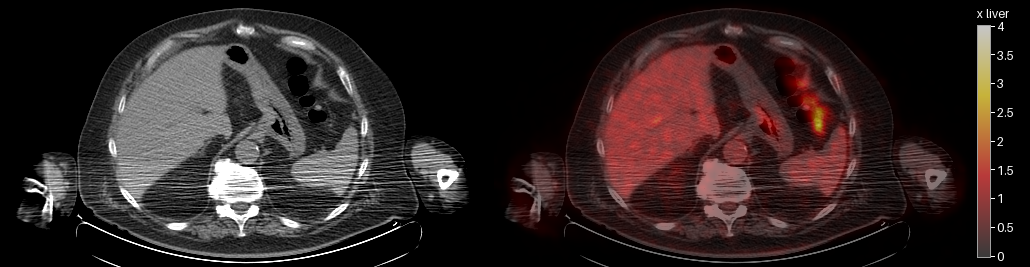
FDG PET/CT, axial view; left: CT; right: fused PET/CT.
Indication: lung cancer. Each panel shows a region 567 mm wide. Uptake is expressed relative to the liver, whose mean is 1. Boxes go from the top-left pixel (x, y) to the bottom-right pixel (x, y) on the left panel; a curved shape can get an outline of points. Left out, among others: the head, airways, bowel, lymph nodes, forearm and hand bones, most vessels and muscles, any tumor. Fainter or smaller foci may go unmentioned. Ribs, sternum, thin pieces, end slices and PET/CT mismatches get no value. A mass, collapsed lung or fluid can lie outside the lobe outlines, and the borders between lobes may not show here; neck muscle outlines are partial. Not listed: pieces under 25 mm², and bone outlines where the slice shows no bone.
Abdomen.
Anatomy and uptake:
Right adrenal gland: (196, 140) to (210, 157)
Liver: (116, 46) to (232, 197); mean uptake on this slice 1.0 times the whole liver's mean
Spleen: (290, 126) to (357, 196); mean uptake 0.8 times the liver's
Stomach: outline (230, 44) (242, 44) (250, 49) (288, 102) (305, 136) (305, 148) (300, 155) (290, 156) (277, 139) (258, 132) (257, 125) (262, 112) (253, 100) (251, 88) (246, 78) (225, 62) (226, 49); mean uptake 0.6 times the liver's
Aorta: (235, 140) to (259, 162); mean uptake 0.8 times the liver's
Inferior vena cava: (210, 131) to (220, 135)
Left deep back muscles: (246, 219) to (286, 235); mean uptake 0.2 times the liver's
Right deep back muscles: (194, 219) to (236, 237); mean uptake 0.3 times the liver's
Left humerus: (437, 168) to (457, 188); mean uptake 0.2 times the liver's
Right humerus: outline (28, 179) (34, 179) (44, 186) (48, 188) (49, 187) (51, 190) (53, 200) (51, 216) (48, 210) (43, 214) (42, 211) (46, 203) (46, 197) (50, 193) (50, 189) (48, 188) (43, 193) (37, 191) (27, 191) (28, 189) (30, 190) (33, 188) (36, 188) (41, 192) (45, 190) (43, 186) (40, 186) (37, 183)
Vertebrae (parts of two levels): (216, 166) to (247, 193) and (219, 205) to (232, 211) and (249, 206) to (257, 210) and outline (256, 209) (256, 214) (248, 217) (243, 223) (241, 229) (243, 235) (239, 235) (240, 228) (233, 218) (220, 216) (217, 212) (218, 210) (223, 210) (242, 216)
Right ribs: (119, 97) to (124, 112) and (109, 139) to (115, 156) and (121, 189) to (138, 208) and (167, 223) to (186, 229)
Left ribs: (340, 71) to (351, 93) and (362, 118) to (366, 136) and (359, 160) to (367, 176) and (325, 204) to (347, 220) and (281, 218) to (299, 227)
Further areas of uptake in the abdomen or pelvis: (325, 108) to (334, 130); peak uptake 3.0 times the liver's mean.